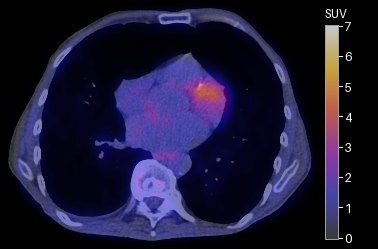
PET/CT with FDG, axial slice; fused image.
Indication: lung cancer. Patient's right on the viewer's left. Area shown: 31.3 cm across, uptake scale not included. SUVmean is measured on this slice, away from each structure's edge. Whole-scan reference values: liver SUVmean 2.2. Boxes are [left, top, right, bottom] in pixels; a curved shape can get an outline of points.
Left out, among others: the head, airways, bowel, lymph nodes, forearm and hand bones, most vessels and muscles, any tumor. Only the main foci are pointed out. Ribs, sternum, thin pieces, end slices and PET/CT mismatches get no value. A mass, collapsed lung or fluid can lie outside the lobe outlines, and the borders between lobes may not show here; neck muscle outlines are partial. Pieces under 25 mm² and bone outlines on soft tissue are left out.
Thoracic level.
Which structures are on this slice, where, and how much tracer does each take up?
Lower lobe of the left lung, [178, 108, 284, 222], mean SUV 0.4, well below the liver. The lower lobe of the right lung is at [41, 119, 149, 215], mean SUV 0.4, well below the liver. Middle lobe of the right lung [43, 39, 123, 124] and [132, 53, 145, 60]: mean SUV 0.3, well below the liver. Upper lobe of the left lung, [195, 28, 282, 133], mean SUV 0.3, well below the liver. The upper lobe of the right lung is at [143, 51, 169, 65] and [122, 27, 125, 43]. The heart muscle is at [190, 82, 224, 122], mean SUV 3.3, above the liver. The left atrium is at [127, 112, 204, 150], mean SUV 1.5, below the liver. The right atrium is at [113, 74, 147, 114], mean SUV 1.5, below the liver. Right ventricle, [162, 54, 203, 88], mean SUV 1.4, below the liver. The aorta is at [148, 89, 177, 110] and [168, 152, 190, 174], mean SUV 1.5, below the liver. Left paraspinal muscles, [159, 219, 198, 234], mean SUV 0.9. Right paraspinal muscles, [116, 217, 149, 233], mean SUV 0.7. Left scapula: [274, 161, 298, 191]. The right scapula is at [20, 161, 32, 178]. The sternum is at [159, 13, 190, 23]. The vertebrae (parts of two levels) are at [135, 160, 157, 168] and [131, 162, 174, 199] and [159, 202, 172, 210] and [138, 203, 147, 210] and [136, 208, 170, 225]. Right ribs at [54, 49, 69, 67] and [39, 89, 47, 105] and [34, 120, 41, 134] and [34, 146, 40, 164] and [38, 175, 44, 194] and [58, 212, 81, 225]. Left ribs at [275, 65, 284, 82] and [284, 106, 289, 119] and [281, 132, 286, 145] and [273, 157, 280, 173] and [261, 183, 271, 205] and [174, 200, 192, 220] and [228, 214, 251, 227].